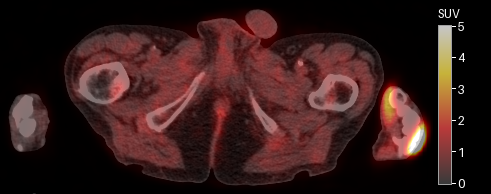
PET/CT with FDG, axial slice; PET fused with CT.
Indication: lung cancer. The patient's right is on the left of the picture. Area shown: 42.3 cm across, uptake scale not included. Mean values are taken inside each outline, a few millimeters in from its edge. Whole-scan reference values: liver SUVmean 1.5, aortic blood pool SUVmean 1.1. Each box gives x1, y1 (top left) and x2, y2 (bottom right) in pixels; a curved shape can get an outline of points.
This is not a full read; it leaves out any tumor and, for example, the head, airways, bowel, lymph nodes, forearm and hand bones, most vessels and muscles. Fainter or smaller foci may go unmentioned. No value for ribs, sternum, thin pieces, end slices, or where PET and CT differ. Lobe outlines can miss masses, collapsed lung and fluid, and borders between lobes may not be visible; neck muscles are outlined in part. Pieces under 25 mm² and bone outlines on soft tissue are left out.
Pelvic level.
On this slice:
Left gluteus maximus: x1=250 y1=121 x2=340 y2=171; SUVmean 0.8
Right gluteus maximus: x1=107 y1=116 x2=179 y2=165; SUVmean 0.8
Right iliopsoas: x1=127 y1=64 x2=133 y2=71
Left inferior pubic (ischiopubic) ramus and ischium: outline 248,89 249,89 250,90 250,92 252,93 252,97 254,99 255,99 255,101 256,103 258,104 259,108 263,110 263,111 265,113 266,113 266,114 268,116 269,116 269,117 271,119 272,119 272,120 274,122 275,122 276,124 276,131 275,132 270,132 269,131 267,131 267,130 265,129 265,127 263,125 262,125 262,122 260,121 259,120 259,118 257,117 256,113 254,112 253,106 251,105 251,99 250,98 250,90
Right inferior pubic (ischiopubic) ramus and ischium: outline 202,72 203,77 181,111 163,129 150,128 148,113 184,95 194,78; SUVmean 0.8
Left femur: x1=309 y1=74 x2=358 y2=111; SUVmean 0.7
Right femur: x1=78 y1=62 x2=128 y2=104; SUVmean 0.6
There is a focus of increased uptake in or next to an elbow, forearm or hand (peak above SUV 5, the top of the scale), at x1=409 y1=127 x2=425 y2=153.